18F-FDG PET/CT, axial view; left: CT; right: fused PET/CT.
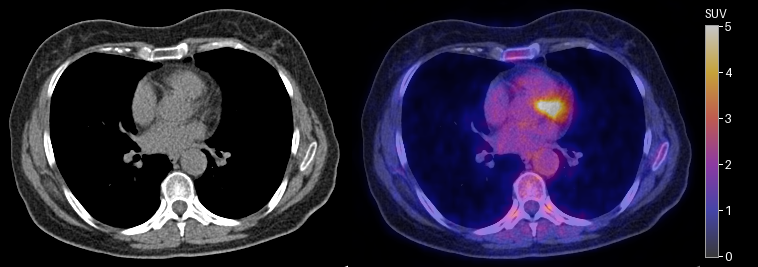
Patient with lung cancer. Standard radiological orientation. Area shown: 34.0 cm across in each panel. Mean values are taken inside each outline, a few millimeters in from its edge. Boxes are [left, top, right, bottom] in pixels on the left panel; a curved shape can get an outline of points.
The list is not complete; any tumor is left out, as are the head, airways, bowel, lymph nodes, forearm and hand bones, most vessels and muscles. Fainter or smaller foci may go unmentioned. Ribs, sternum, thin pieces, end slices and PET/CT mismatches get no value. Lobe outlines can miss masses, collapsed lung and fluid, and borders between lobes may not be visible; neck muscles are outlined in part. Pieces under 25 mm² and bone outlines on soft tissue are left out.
The slice passes through the chest.
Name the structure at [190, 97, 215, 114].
Myocardium, peak above SUV 5, the top of the scale.
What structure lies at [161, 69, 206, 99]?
Right ventricle, SUVmean 1.9.
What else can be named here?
Left ribs: [235, 44, 246, 49] and [279, 74, 292, 96] and [292, 129, 298, 154] and [265, 183, 286, 214] and outline 195,197 212,214 235,221 235,223 218,224 209,221 195,207
Left upper lobe: [195, 49, 292, 149]; SUVmean 0.4
Aorta: [181, 149, 206, 176] and [158, 98, 186, 122]; SUVmean 2.1
Left atrium: [145, 120, 203, 153]; SUVmean 2.0
Right atrium: [128, 81, 157, 125]; SUVmean 1.8
Right lower lobe: [56, 149, 171, 226]; SUVmean 0.6
Right ribs: [48, 64, 66, 96] and [44, 134, 54, 165] and [65, 189, 97, 228] and outline 161,199 163,199 165,206 161,216 152,227 138,233 124,233 124,231 148,221 160,207
Left lower lobe: [195, 140, 289, 217]; SUVmean 0.7
Left scapula: [300, 143, 315, 170]
Vertebrae (parts of two levels): outline 175,172 191,180 192,206 206,223 192,216 184,217 187,201 176,199 172,201 171,209 177,216 168,217 155,228 168,205 162,183 and [178, 223, 184, 234]; SUVmean 2.1
Left deep back muscles: [185, 221, 221, 240]; SUVmean 1.4
Sternum: [150, 46, 182, 59]
Right deep back muscles: [145, 223, 178, 243]; SUVmean 1.4
Right middle lobe: [50, 53, 160, 157]; SUVmean 0.5